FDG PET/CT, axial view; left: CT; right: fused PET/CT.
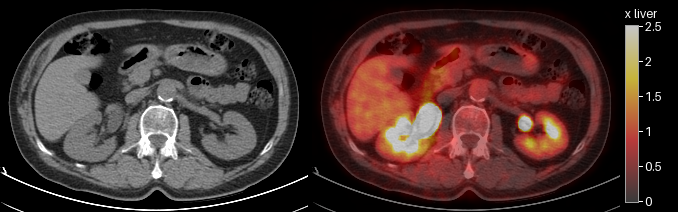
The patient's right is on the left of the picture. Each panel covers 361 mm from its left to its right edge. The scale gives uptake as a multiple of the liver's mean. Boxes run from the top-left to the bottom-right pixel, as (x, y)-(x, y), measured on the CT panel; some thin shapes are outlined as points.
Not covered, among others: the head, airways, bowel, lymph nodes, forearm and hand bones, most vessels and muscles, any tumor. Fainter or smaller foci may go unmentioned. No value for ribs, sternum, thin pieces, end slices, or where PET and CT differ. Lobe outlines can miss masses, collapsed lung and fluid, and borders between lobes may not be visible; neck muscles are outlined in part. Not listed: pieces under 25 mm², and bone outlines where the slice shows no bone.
Abdominal level.
Anatomy and uptake:
- Gallbladder: (75, 69)-(90, 83)
- Left kidney: (201, 111)-(255, 159); mean uptake 1.5 times the liver's
- Right kidney: (63, 111)-(116, 161); mean uptake 2.5 times the liver's
- Liver: (35, 55)-(99, 141) and (125, 44)-(150, 52); here 1.1 times the whole liver's mean
- Pancreas: (128, 60)-(161, 84); mean uptake 0.8 times the liver's
- Stomach: (132, 44)-(226, 74); mean uptake 0.4 times the liver's
- Aorta: (157, 80)-(176, 101); mean uptake 0.8 times the liver's
- Inferior vena cava: (125, 89)-(145, 102)
- Left deep back muscles: (164, 154)-(218, 187); mean uptake 0.3 times the liver's
- Right deep back muscles: (94, 156)-(150, 185); mean uptake 0.6 times the liver's
- Left psoas: (179, 116)-(188, 143)
- Right psoas: (126, 117)-(137, 142)
- Vertebrae (parts of two levels): (120, 106)-(177, 158) and (145, 147)-(152, 154) and (161, 147)-(168, 155) and (152, 164)-(160, 177); mean uptake 0.7 times the liver's
- Right rib: (37, 140)-(50, 154)
- Left rib: (262, 141)-(272, 153)
Increased uptake in or close to the left kidney lies at (206, 116)-(219, 130) and (234, 120)-(246, 138); brightest of these: peak over 2.5 x liver, where the scale ends. Increased uptake in or close to the right kidney lies at (73, 103)-(129, 153); peak over 2.5 x liver, where the scale ends.